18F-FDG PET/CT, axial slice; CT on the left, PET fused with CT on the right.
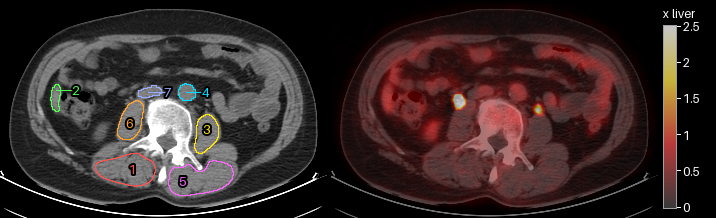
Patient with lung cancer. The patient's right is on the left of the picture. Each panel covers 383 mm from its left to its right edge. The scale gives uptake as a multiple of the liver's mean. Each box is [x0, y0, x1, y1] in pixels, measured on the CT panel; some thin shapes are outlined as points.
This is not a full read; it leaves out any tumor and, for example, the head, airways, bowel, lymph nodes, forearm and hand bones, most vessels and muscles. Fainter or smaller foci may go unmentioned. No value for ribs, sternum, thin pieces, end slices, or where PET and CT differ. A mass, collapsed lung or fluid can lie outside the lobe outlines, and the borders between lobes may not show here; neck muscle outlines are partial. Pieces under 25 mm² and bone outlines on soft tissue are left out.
Abdominal level.
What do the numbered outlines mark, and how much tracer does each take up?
1: right deep back muscles, mean uptake 0.2 times the liver's
2: liver
3: left psoas, mean uptake 0.2 times the liver's
4: aorta, mean uptake 0.7 times the liver's
5: left deep back muscles, mean uptake 0.2 times the liver's
6: right psoas, mean uptake 0.3 times the liver's
7: inferior vena cava
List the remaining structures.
Right kidney: [93, 122, 108, 139]
Vertebrae (parts of two levels): [129, 100, 201, 169] and [173, 156, 177, 163] and [158, 168, 165, 181]; mean uptake 0.6 times the liver's
Further areas of uptake in the abdomen or pelvis: [123, 94, 133, 107] and [205, 107, 209, 112]; highest among them: peak above 2.5 times the liver's mean, the top of the scale.